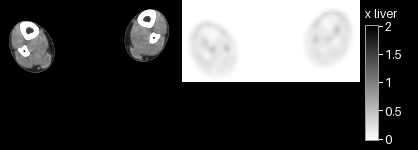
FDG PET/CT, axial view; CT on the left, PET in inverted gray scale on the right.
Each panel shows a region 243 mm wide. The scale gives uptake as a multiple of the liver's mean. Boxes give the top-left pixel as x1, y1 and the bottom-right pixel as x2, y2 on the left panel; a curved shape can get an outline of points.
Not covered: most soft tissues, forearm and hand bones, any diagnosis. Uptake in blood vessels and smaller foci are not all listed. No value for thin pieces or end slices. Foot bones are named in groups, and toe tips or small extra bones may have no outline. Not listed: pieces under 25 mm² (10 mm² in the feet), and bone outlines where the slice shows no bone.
The slice passes through the lower legs.
[{"structure": "left fibula", "location": "x1=150 y1=32 x2=159 y2=43"}, {"structure": "right fibula", "location": "x1=18 y1=45 x2=29 y2=56"}, {"structure": "left tibia", "location": "x1=138 y1=9 x2=155 y2=28", "uptake": "mean uptake 0.1 times the liver's"}, {"structure": "right tibia", "location": "x1=20 y1=21 x2=38 y2=40", "uptake": "mean uptake 0.1 times the liver's"}]